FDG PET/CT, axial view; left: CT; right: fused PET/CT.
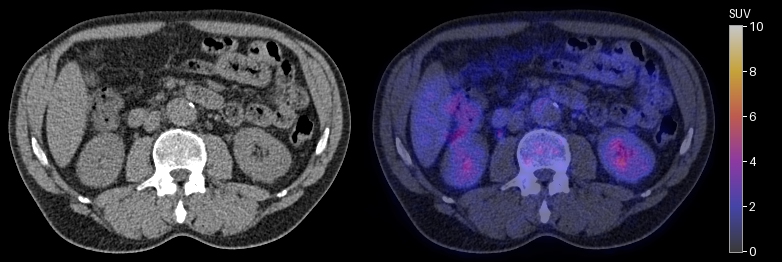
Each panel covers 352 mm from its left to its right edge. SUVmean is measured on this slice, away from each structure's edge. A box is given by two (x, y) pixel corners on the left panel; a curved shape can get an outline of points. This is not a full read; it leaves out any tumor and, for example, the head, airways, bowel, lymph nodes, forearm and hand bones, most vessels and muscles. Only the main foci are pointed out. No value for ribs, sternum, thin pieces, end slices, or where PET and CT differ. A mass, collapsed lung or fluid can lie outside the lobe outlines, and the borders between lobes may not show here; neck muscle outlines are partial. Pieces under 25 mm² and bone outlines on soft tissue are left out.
Abdomen.
Gallbladder at (83, 72)-(94, 83). Left kidney (234, 128)-(290, 180): SUVmean 2.5, above the liver. The right kidney is at (77, 134)-(123, 187), SUVmean 2.3, above the liver. Liver, (46, 61)-(88, 167), SUVmean 1.7. Aorta (166, 98)-(196, 125): SUVmean 1.6, similar to the liver. The inferior vena cava is at (144, 111)-(159, 130). The left deep back muscles are at (189, 189)-(254, 231), SUVmean 0.6. Right deep back muscles (106, 192)-(173, 236): SUVmean 0.7. Left psoas, (204, 135)-(231, 177), SUVmean 0.6. Right psoas, (126, 138)-(150, 179), SUVmean 0.7. The vertebrae (parts of two levels) are at (137, 129)-(205, 194) and (184, 181)-(196, 193) and (166, 183)-(174, 193) and (177, 201)-(185, 220), SUVmean 2.2. Right ribs at (32, 138)-(46, 162) and (78, 197)-(88, 202). Left ribs at (317, 128)-(328, 153) and (278, 191)-(285, 196).
Increased uptake in or close to the left kidney lies at (253, 154)-(262, 166); peak SUV 4.7 in this picture.